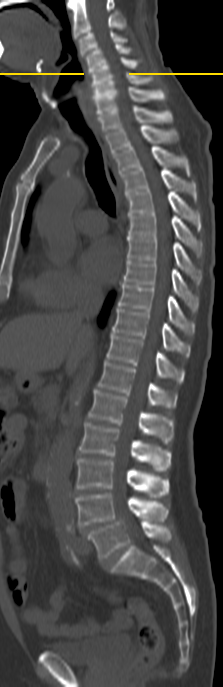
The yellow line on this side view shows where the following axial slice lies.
The slice is at C5.
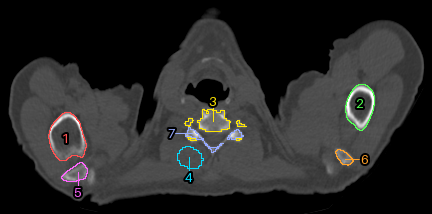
CT, axial slice, bone window.
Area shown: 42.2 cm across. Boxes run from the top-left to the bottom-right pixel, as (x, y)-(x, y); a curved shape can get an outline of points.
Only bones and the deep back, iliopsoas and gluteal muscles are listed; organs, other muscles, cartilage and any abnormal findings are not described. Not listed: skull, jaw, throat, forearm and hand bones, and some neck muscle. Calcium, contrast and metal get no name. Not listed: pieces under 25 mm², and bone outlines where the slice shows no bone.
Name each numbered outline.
1: right humerus
2: left humerus
3: C5 vertebra
4: right deep back muscles (part)
5: right scapula
6: left scapula
7: C6 vertebra
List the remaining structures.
Left clavicle: (327, 163)-(332, 172)
Right clavicle: (88, 170)-(95, 183)
Left deep back muscles (part): (219, 146)-(243, 169)